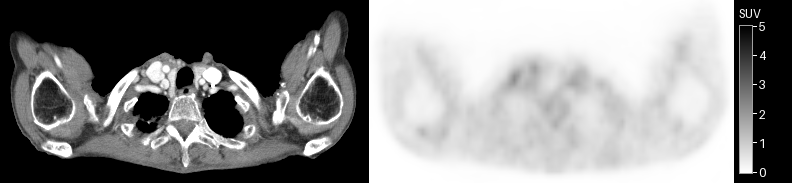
[18F]FDG PET/CT, axial view; left: CT; right: PET, darker meaning more uptake.
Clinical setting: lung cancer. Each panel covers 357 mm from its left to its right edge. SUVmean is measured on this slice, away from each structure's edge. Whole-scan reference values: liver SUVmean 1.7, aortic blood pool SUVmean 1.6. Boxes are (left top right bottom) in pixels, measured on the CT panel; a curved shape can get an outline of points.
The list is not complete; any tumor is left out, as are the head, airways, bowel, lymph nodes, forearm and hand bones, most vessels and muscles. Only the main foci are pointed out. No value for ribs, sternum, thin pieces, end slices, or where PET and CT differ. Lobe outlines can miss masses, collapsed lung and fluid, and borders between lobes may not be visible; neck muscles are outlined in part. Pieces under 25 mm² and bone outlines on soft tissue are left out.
Level of the thoracic inlet.
Outlined structures:
Left upper lobe: (203 90 242 136); SUVmean 0.6, well below the liver
Right upper lobe: (134 92 167 131)
Left thyroid lobe: (195 68 203 79)
Right thyroid lobe: (168 68 176 85)
Left deep back muscles: (191 144 213 162); SUVmean 0.9
Right deep back muscles: (157 141 179 162); SUVmean 0.8
Left clavicle: outline 230,71 239,74 251,84 259,98 258,106 230,76
Right clavicle: outline 132,71 136,71 135,76 123,92 110,120 102,125 103,120 109,115 107,104 113,90
Left humerus: (296 66 342 125); SUVmean 0.3
Right humerus: (31 70 75 129); SUVmean 0.4
Left scapula: (271 92 302 126) and (304 137 329 155); SUVmean 0.7
Right scapula: (44 141 71 157) and (77 96 102 125); SUVmean 0.6
Vertebrae (parts of two levels): (169 95 201 120) and (169 126 182 142) and (185 126 218 148) and (151 137 168 148) and (183 158 187 165); SUVmean 1.3
Right ribs: (125 98 136 111) and (122 124 133 136) and (144 138 154 144)
Left ribs: (235 97 248 109) and outline 204,119 207,127 219,136 241,141 244,145 241,148 232,148 219,143 204,129 202,124 and (245 126 254 136)